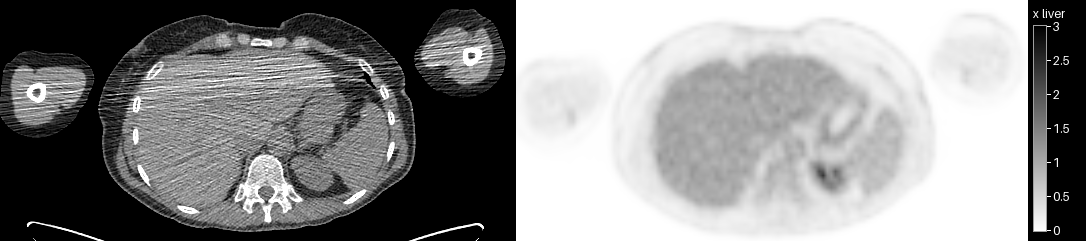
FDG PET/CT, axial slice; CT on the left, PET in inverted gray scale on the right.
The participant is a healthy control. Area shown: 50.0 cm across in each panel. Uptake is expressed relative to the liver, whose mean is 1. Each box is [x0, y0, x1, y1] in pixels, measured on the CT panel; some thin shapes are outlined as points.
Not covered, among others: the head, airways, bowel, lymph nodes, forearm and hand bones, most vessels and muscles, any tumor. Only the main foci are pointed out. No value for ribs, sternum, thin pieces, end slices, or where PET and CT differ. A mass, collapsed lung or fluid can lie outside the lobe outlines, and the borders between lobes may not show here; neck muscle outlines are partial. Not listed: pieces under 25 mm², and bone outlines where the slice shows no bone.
Abdominal level.
Anatomy and uptake:
- Left kidney: [293, 156, 331, 189]; mean uptake 1.4 times the liver's
- Liver: [140, 50, 327, 206]; here 1.0 times the whole liver's mean
- Left upper lobe: [365, 73, 370, 83]
- Spleen: [321, 103, 387, 188]; mean uptake 0.8 times the liver's
- Stomach: [295, 86, 344, 146]; mean uptake 0.7 times the liver's
- Aorta: [269, 133, 292, 155]; mean uptake 0.9 times the liver's
- Inferior vena cava: [236, 136, 257, 152]; mean uptake 0.9 times the liver's
- Left deep back muscles: [272, 205, 330, 221]; mean uptake 0.3 times the liver's
- Right deep back muscles: [212, 205, 263, 223]; mean uptake 0.3 times the liver's
- Left humerus: [462, 47, 481, 65]; mean uptake 0.3 times the liver's
- Right humerus: [26, 83, 45, 102]; mean uptake 0.3 times the liver's
- Sternum: [253, 39, 269, 44]
- Vertebrae (parts of two levels): [243, 154, 291, 212] and [263, 205, 270, 221]; mean uptake 0.8 times the liver's
- Right ribs: [147, 62, 162, 76] and [134, 96, 139, 110] and [134, 128, 137, 143] and [138, 165, 148, 184] and [235, 185, 246, 200] and [178, 205, 196, 212]
- Left ribs: [360, 59, 371, 75] and [380, 87, 388, 98] and [388, 111, 393, 123] and [388, 142, 394, 159] and [285, 185, 302, 201] and [345, 190, 365, 203]
Increased uptake in or close to the left kidney lies at [303, 171, 308, 177]; peak uptake 2.3 times the liver's mean.